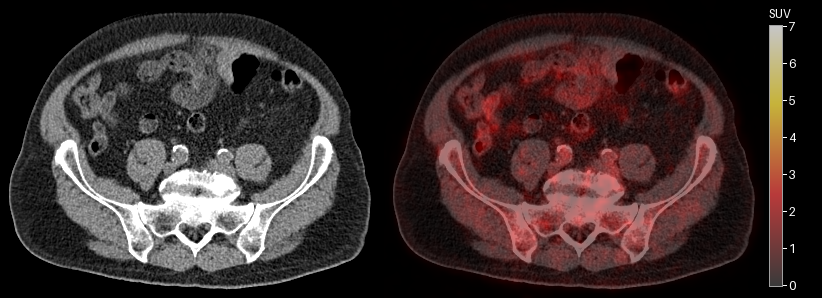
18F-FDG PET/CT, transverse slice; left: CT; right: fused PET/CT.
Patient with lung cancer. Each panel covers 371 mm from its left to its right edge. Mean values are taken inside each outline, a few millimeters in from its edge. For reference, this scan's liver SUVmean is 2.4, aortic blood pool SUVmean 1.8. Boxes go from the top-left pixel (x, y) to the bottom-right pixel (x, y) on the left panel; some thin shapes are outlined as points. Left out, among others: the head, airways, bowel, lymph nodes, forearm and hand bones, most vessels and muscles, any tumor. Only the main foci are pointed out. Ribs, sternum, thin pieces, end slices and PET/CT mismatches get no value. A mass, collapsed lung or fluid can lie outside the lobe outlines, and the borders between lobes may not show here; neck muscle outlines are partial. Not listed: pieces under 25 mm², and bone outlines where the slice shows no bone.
Pelvic level.
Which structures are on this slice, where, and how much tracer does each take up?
Outlined structures:
- Left iliac artery: (218, 149) to (232, 161)
- Right iliac artery: (172, 145) to (187, 163); SUVmean 2.0, below the liver
- Left iliac vein: (208, 158) to (235, 177)
- Right iliac vein: (162, 162) to (175, 174)
- Left deep back muscles: (201, 241) to (238, 268); SUVmean 0.9
- Right deep back muscles: (153, 241) to (189, 268); SUVmean 0.9
- Left gluteus maximus: (267, 238) to (301, 257)
- Right gluteus maximus: (85, 239) to (126, 258); SUVmean 0.6
- Left gluteus medius: outline (333, 162) (337, 167) (337, 180) (329, 208) (300, 231) (281, 240) (270, 240) (268, 233) (273, 222) (290, 205) (311, 192); SUVmean 0.9
- Right gluteus medius: (55, 172) to (124, 243); SUVmean 1.0
- Left iliacus: outline (305, 142) (309, 142) (311, 147) (311, 161) (303, 180) (291, 191) (271, 200) (261, 200) (259, 193) (292, 168); SUVmean 0.6
- Left psoas: (235, 145) to (269, 180); SUVmean 0.8
- Right psoas: (128, 139) to (164, 183); SUVmean 1.0
- Right iliacus: outline (84, 159) (98, 178) (131, 189) (135, 197) (121, 200) (96, 188) (85, 174) (82, 166); SUVmean 0.7
- Left ilium: outline (315, 135) (324, 136) (331, 144) (328, 166) (308, 189) (272, 216) (264, 233) (263, 249) (254, 260) (247, 261) (238, 246) (239, 235) (253, 217) (256, 204) (283, 199) (302, 183) (312, 161); SUVmean 1.3
- Right ilium: outline (67, 139) (74, 139) (81, 171) (93, 189) (113, 201) (138, 204) (138, 218) (152, 239) (146, 261) (128, 251) (127, 235) (119, 216) (106, 204) (82, 191) (56, 161) (56, 152); SUVmean 1.5
- Sacrum: (138, 192) to (252, 255); SUVmean 1.4
- Vertebra: (168, 170) to (234, 192); SUVmean 1.4